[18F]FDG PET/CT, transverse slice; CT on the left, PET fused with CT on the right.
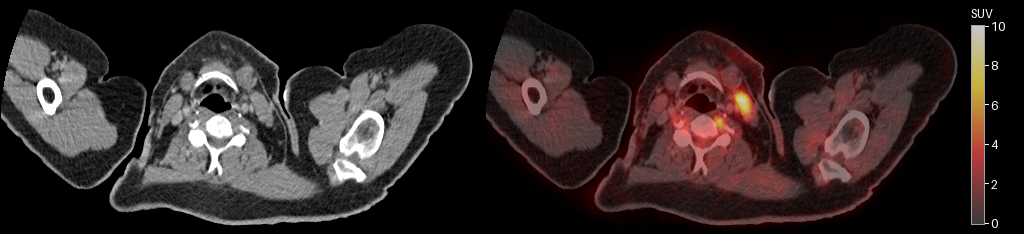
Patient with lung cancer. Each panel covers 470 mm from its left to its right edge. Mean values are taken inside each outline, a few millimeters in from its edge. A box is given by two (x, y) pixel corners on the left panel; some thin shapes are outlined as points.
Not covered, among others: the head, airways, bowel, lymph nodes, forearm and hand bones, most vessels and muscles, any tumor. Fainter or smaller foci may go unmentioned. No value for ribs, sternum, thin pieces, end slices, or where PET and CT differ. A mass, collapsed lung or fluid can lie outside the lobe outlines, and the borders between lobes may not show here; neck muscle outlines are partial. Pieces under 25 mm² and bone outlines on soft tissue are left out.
The slice passes through the middle of the neck.
[{"structure": "left deep back muscles (part)", "location": "(223, 156)-(237, 173)"}, {"structure": "left humerus", "location": "(340, 111)-(383, 159)", "uptake": "SUVmean 0.9"}, {"structure": "right humerus", "location": "(37, 79)-(61, 114)", "uptake": "SUVmean 1.1"}, {"structure": "left scapula", "location": "(334, 156)-(364, 181)", "uptake": "SUVmean 0.9"}, {"structure": "cervical vertebrae (parts of two levels)", "location": "(206, 114)-(230, 137) and (191, 121)-(197, 127) and (240, 127)-(248, 132) and outline (192, 130) (202, 131) (209, 147) (217, 150) (223, 148) (216, 158) (220, 165) (220, 173) (217, 166) (209, 170) (212, 161) (211, 151) (205, 143) (192, 143) (189, 138) and (228, 133)-(245, 146)", "uptake": "SUVmean 2.2"}]
Focal uptake in the middle of the neck, left of the midline, in front of the spine, at (248, 90)-(266, 116): peak SUV 9.7 in this picture. There is a focus of increased uptake in the middle of the neck, left of the midline, next to the spine (peak SUV 6.9 in this picture), at (229, 117)-(239, 129). At the edge of a vertebra, degenerative change or muscle can take up FDG; infection, inflammation or a tumor can look the same.